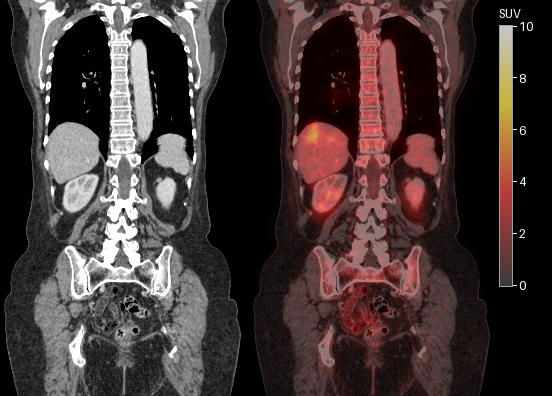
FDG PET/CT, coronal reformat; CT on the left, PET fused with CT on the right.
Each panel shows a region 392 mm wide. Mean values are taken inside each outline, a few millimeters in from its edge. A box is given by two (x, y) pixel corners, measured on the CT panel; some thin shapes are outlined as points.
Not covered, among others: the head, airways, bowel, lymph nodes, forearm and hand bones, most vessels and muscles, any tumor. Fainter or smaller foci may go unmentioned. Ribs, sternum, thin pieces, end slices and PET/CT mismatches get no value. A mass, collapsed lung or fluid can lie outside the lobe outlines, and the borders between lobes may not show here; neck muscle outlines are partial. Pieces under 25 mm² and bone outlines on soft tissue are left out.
The plane lies in the back part of the trunk.
The left kidney is at (156, 177)-(175, 207). Right kidney: (63, 174)-(97, 211). Liver (48, 122)-(99, 183): mean SUV 2.8 outside the foci. The lower lobe of the left lung is at (142, 62)-(191, 161), mean SUV 0.5, well below the liver. The lower lobe of the right lung is at (49, 56)-(110, 158), mean SUV 0.5, well below the liver. Upper lobe of the left lung (131, 16)-(186, 65): mean SUV 0.5, well below the liver. Upper lobe of the right lung (53, 15)-(108, 67): mean SUV 0.5, well below the liver. Spleen, (154, 133)-(188, 174), mean SUV 2.4, similar to the liver. Aorta, (131, 40)-(152, 140), mean SUV 2.0, below the liver. The left paraspinal muscles are at (136, 214)-(157, 245) and (127, 0)-(134, 1). The right paraspinal muscles are at (98, 0)-(108, 1). Left gluteus maximus, (166, 270)-(207, 393), mean SUV 0.6. Right gluteus maximus, (34, 277)-(69, 395), mean SUV 0.6. The left gluteus medius is at (170, 251)-(184, 282), mean SUV 0.7. Right gluteus medius, (56, 251)-(69, 297), mean SUV 0.8. Left iliac bone (152, 245)-(171, 295): mean SUV 2.1. The left ischium is at (168, 347)-(175, 357). Left pelvic bone: (162, 328)-(165, 333). Right iliac bone, (65, 245)-(88, 298), mean SUV 1.8. Right ischium, (68, 326)-(85, 366), mean SUV 1.0. The sacrum is at (84, 257)-(155, 292), mean SUV 1.7. Left humerus: (194, 0)-(201, 1). The right humerus is at (34, 0)-(45, 4). Left scapula, outline (187, 1) (191, 1) (195, 4) (195, 6) (191, 9) (191, 11) (193, 16) (192, 24) (195, 34) (195, 40) (197, 47) (197, 58) (199, 64) (199, 80) (197, 87) (195, 86) (195, 84) (199, 76) (199, 67) (196, 61) (196, 44) (194, 40) (192, 28) (189, 24) (189, 22) (182, 16) (178, 15) (175, 11) (177, 12) (182, 11) (185, 8) (185, 3), mean SUV 0.8. Right scapula outline (48, 0) (52, 1) (55, 9) (61, 13) (49, 22) (42, 38) (41, 68) (39, 71) (39, 75) (43, 85) (42, 87) (40, 87) (38, 67) (40, 63) (40, 46) (45, 24) (44, 12) (40, 8) (40, 6): mean SUV 1.1. Vertebrae (parts of 18 levels), (111, 0)-(124, 2) and (96, 2)-(114, 13) and (131, 2)-(140, 7) and (120, 6)-(130, 14) and (106, 13)-(112, 23) and (124, 14)-(129, 22) and (110, 30)-(128, 42) and (110, 44)-(127, 55) and (111, 57)-(127, 67) and (111, 69)-(127, 80) and (110, 82)-(128, 93) and (110, 94)-(130, 106) and (110, 109)-(132, 121) and (111, 122)-(133, 136) and (110, 137)-(134, 151) and (125, 154)-(137, 165) and (108, 156)-(120, 166) and (131, 174)-(137, 185) and (110, 175)-(116, 185) and outline (114, 188) (116, 189) (117, 199) (129, 199) (131, 189) (134, 190) (137, 197) (146, 199) (144, 202) (133, 200) (130, 203) (132, 218) (122, 206) (116, 215) (116, 219) (113, 220) (115, 200) (101, 200) (101, 197) (109, 197) and (107, 206)-(112, 220) and (133, 209)-(136, 217) and (110, 216)-(130, 237) and (105, 223)-(112, 237) and (131, 227)-(136, 236) and (107, 233)-(134, 251) and outline (104, 240) (106, 240) (107, 249) (110, 252) (114, 248) (118, 248) (113, 256) (109, 256) (108, 254) (101, 254) (100, 256) (96, 256) (103, 250) and (134, 242)-(138, 250) and (123, 248)-(136, 258), mean SUV 2.9. Right ribs at (90, 6)-(95, 9) and (101, 16)-(105, 20) and (64, 22)-(71, 29) and (106, 27)-(108, 34) and (53, 40)-(56, 45) and (49, 52)-(53, 58) and (46, 66)-(50, 72) and (46, 81)-(50, 89) and (45, 96)-(48, 103) and (45, 113)-(48, 125) and (43, 136)-(47, 144) and (44, 160)-(47, 168) and (51, 186)-(53, 195). The left ribs are at (133, 13)-(146, 16) and (157, 16)-(170, 25) and (128, 28)-(130, 33) and (180, 34)-(184, 40) and (185, 46)-(188, 51) and (187, 58)-(191, 66) and (189, 73)-(191, 80) and (189, 89)-(191, 96) and (190, 107)-(193, 117) and (192, 129)-(195, 138) and (192, 152)-(195, 162) and (138, 157)-(140, 161) and (187, 178)-(190, 186).
On PET there is increased uptake at (76, 191)-(80, 196), in or next to the right kidney (SUV up to 4.6 here).
Focal uptake in the liver, at (56, 124)-(69, 142): SUV up to 5.9 here. Focal uptake in the liver, at (78, 137)-(84, 140): SUV up to 4.6 here.